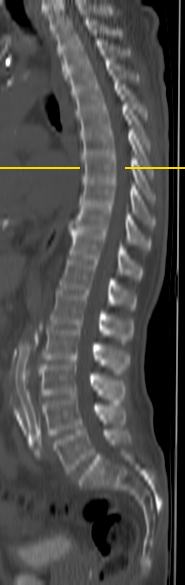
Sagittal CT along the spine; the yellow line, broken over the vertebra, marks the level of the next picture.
The slice is at T8.
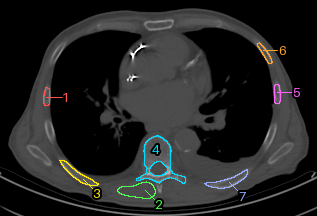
CT, axial slice, bone window.
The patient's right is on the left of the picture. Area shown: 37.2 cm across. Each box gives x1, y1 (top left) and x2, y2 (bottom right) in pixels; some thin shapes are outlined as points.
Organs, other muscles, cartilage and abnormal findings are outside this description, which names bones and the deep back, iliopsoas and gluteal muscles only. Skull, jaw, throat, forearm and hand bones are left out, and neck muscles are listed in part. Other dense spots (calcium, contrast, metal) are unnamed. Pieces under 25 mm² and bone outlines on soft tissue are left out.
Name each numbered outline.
1: right rib 6
2: right paraspinal muscles
3: right rib 8
4: T8
5: left rib 6
6: left rib 5
7: left rib 8
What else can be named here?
Part of T7: x1=157 y1=184 x2=161 y2=192
Left rib 7: x1=263 y1=125 x2=276 y2=150
Right rib 5: x1=50 y1=44 x2=63 y2=64
Right rib 7: x1=45 y1=121 x2=54 y2=142
Sternum: x1=143 y1=19 x2=173 y2=30
Left scapula: x1=268 y1=142 x2=292 y2=163
Right scapula: x1=27 y1=145 x2=51 y2=165
Left paraspinal muscles: x1=164 y1=181 x2=198 y2=198